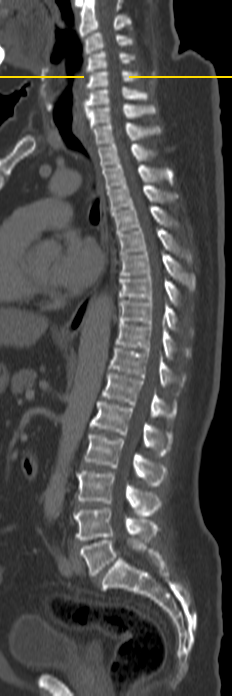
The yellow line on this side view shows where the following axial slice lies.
The line runs through the body of C5.
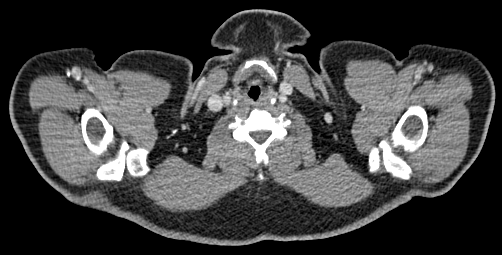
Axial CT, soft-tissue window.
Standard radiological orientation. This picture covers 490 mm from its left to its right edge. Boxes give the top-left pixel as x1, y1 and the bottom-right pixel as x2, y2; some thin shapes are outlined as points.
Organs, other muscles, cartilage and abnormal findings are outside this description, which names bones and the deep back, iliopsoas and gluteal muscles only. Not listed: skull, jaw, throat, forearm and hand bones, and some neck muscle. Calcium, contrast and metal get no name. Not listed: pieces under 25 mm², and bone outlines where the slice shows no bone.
[{"structure": "C5 vertebra", "location": "x1=229 y1=110 x2=289 y2=162"}, {"structure": "left clavicle", "location": "x1=368 y1=149 x2=379 y2=171"}, {"structure": "right clavicle", "location": "x1=127 y1=149 x2=149 y2=175"}, {"structure": "left humerus", "location": "x1=387 y1=107 x2=427 y2=152"}, {"structure": "right humerus", "location": "x1=82 y1=109 x2=114 y2=156"}, {"structure": "left scapula", "location": "x1=381 y1=141 x2=410 y2=178"}, {"structure": "right scapula", "location": "x1=97 y1=142 x2=127 y2=180"}, {"structure": "left deep back muscles (part)", "location": "x1=270 y1=143 x2=292 y2=169"}, {"structure": "right deep back muscles (part)", "location": "x1=236 y1=159 x2=244 y2=166"}]